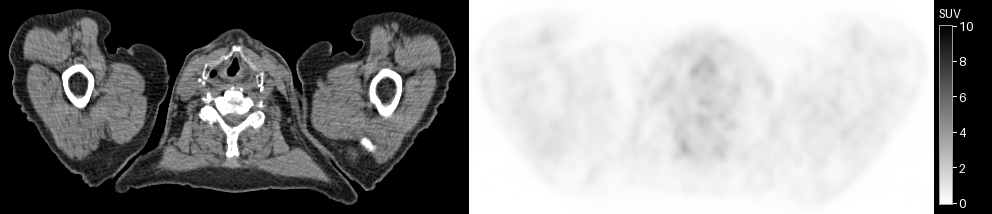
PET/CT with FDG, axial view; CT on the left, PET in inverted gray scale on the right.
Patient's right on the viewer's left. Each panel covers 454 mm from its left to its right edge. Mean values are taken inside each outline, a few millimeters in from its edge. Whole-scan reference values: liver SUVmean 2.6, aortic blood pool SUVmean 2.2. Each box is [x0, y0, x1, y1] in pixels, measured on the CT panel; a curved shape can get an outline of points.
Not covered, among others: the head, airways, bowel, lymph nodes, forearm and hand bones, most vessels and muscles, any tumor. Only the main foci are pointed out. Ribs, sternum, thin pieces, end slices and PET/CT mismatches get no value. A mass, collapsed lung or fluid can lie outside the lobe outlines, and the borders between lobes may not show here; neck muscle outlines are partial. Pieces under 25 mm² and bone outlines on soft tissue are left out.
Level of the middle cervical spine.
The left deep back muscles (part) are at [242, 134, 266, 159], SUVmean 1.7. Right deep back muscles (part), [197, 137, 218, 156], SUVmean 1.8. Left humerus [369, 68, 401, 118]: SUVmean 0.7. Right humerus, [63, 64, 93, 108], SUVmean 0.6. Left scapula at [361, 138, 375, 151]. The cervical vertebrae (parts of two levels) are at [216, 89, 252, 113] and [202, 94, 213, 102] and [257, 101, 263, 107] and outline 205,106 212,108 230,128 239,126 257,111 263,112 264,119 258,127 247,125 242,128 235,140 238,155 227,156 227,132 216,120 204,119 200,111, SUVmean 1.8.